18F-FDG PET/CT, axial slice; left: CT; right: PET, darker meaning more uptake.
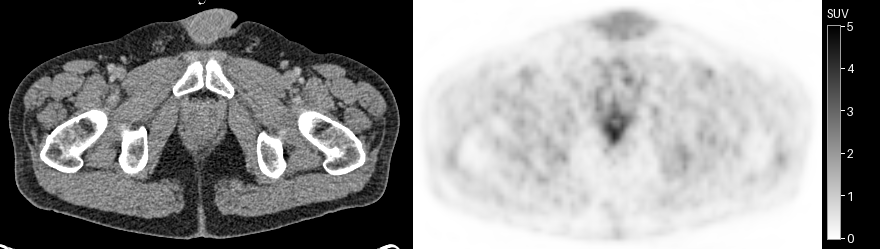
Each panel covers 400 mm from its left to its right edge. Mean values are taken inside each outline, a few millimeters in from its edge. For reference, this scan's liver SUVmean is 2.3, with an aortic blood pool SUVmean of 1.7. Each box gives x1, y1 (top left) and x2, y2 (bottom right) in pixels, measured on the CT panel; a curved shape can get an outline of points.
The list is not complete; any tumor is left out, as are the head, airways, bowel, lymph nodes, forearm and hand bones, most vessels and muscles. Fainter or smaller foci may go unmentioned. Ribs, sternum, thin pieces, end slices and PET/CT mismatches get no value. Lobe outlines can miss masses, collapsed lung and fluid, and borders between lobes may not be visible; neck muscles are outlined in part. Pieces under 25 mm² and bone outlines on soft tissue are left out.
The slice passes through the pelvis.
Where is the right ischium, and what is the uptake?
At x1=119 y1=126 x2=148 y2=173; mean SUV 1.2.
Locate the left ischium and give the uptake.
At x1=256 y1=131 x2=285 y2=178; mean SUV 1.4.
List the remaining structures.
Right gluteus maximus: x1=44 y1=174 x2=180 y2=216; mean SUV 0.7
Left gluteus maximus: x1=218 y1=174 x2=360 y2=215; mean SUV 0.6
Left femur: x1=297 y1=110 x2=365 y2=174; mean SUV 0.6
Right pubis: x1=173 y1=60 x2=201 y2=96; mean SUV 1.5
Right iliopsoas muscle: x1=78 y1=74 x2=107 y2=104; mean SUV 1.0
Left pubis: x1=205 y1=59 x2=234 y2=98; mean SUV 1.8
Right femur: x1=40 y1=109 x2=107 y2=172; mean SUV 0.6
Left iliopsoas muscle: x1=304 y1=77 x2=332 y2=110; mean SUV 0.9
There is also increased uptake at x1=200 y1=130 x2=203 y2=138 (SUV up to 4.3 here), outside the named organs.